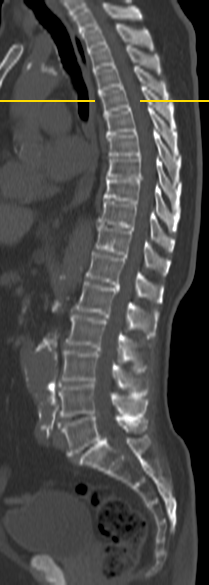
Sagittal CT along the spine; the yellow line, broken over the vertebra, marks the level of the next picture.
Level: T5.
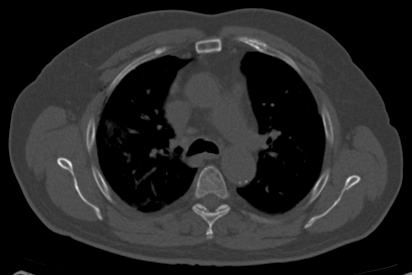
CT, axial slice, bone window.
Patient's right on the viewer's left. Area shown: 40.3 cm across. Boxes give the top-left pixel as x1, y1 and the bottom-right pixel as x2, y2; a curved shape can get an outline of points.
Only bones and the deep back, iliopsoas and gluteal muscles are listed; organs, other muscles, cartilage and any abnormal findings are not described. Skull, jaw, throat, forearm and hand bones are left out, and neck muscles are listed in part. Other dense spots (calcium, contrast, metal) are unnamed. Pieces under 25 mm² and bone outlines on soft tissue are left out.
On this slice:
T5 vertebra: x1=195 y1=165 x2=226 y2=198 and outline 194,205 204,212 216,212 217,210 223,210 224,207 230,209 211,224 211,234 207,234 209,224 205,218 194,211
Part of T6: x1=197 y1=204 x2=205 y2=209 and x1=217 y1=204 x2=226 y2=209
Left 3rd rib: outline 246,39 256,39 272,50 290,58 300,74 282,58 258,51 256,47 247,43
Left 4th rib: x1=323 y1=107 x2=333 y2=144
Left 5th rib: x1=308 y1=170 x2=328 y2=203
Left 6th rib: x1=251 y1=215 x2=268 y2=221
Right 3rd rib: outline 158,48 163,49 154,57 141,61 126,72 113,89 107,92 110,84 127,65
Right 4th rib: x1=87 y1=119 x2=94 y2=152
Right 5th rib: x1=92 y1=169 x2=113 y2=201
Sternum: x1=195 y1=37 x2=221 y2=53
Left scapula: outline 351,175 357,175 360,178 359,181 347,189 328,212 310,225 305,226 312,217 324,212 335,201 346,179
Right scapula: outline 60,157 71,162 80,192 98,208 100,218 78,194 71,173 57,163 57,159
Left deep back muscles: x1=215 y1=215 x2=251 y2=237
Right deep back muscles: x1=169 y1=215 x2=205 y2=237